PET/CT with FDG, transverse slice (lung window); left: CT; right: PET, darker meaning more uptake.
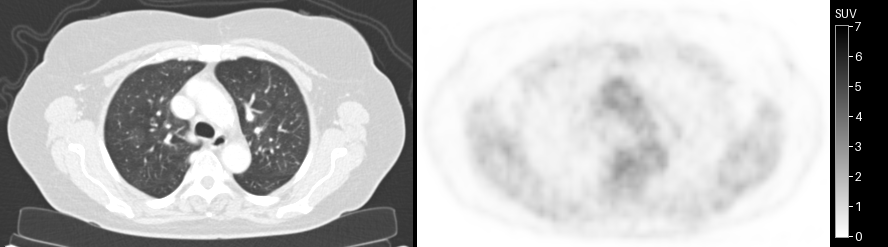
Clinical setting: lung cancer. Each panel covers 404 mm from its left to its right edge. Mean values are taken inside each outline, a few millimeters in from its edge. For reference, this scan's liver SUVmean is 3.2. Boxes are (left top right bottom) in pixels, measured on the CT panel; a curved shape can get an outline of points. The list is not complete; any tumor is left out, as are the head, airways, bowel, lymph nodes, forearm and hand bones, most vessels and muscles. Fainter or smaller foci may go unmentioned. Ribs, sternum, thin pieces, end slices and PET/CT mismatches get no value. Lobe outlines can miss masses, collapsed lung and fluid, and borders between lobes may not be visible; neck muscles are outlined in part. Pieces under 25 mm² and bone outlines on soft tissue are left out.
Chest.
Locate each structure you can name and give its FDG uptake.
Left lower lobe (233 171 292 195): SUVmean 0.6, well below the liver. Right lower lobe: outline 189,165 179,186 165,196 158,198 140,190 165,181. The left upper lobe is at (215 57 309 175), SUVmean 0.5, well below the liver. The right upper lobe is at (104 59 205 189), SUVmean 0.5, well below the liver. Aorta (195 82 234 127) and (221 144 249 172): SUVmean 1.9, below the liver. Left deep back muscles, (213 196 239 213), SUVmean 0.9. Right deep back muscles, (180 196 205 213), SUVmean 1.0. Left scapula: outline 336,148 344,148 346,152 335,160 331,174 311,192 307,199 310,209 306,212 290,210 279,216 277,213 281,207 303,198 329,173 331,153. The right scapula is at outline 70,144 83,147 86,172 125,203 131,210 131,216 107,207 110,202 107,193 84,173 80,156 69,148, SUVmean 1.1. Sternum at (197 45 224 61). Vertebra (181 151 232 200): SUVmean 2.4. The right ribs are at (140 54 160 66) and (101 144 118 181) and (149 175 190 207). Left ribs at (258 53 277 63) and (293 154 311 183) and (247 194 275 204).